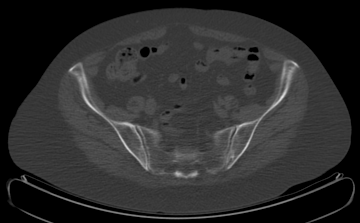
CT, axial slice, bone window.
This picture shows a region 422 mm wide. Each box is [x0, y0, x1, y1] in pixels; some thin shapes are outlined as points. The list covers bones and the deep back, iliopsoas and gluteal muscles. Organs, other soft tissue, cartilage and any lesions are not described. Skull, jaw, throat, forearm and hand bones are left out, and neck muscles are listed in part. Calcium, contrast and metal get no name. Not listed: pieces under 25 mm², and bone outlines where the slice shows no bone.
Pelvic level.
The left ilium is at outline 285,60 293,61 298,66 286,94 260,120 247,147 226,169 225,156 235,131 234,127 256,119 272,104 280,90. The right ilium is at outline 78,63 82,64 90,96 95,104 113,120 128,122 137,127 145,150 147,169 127,150 112,126 84,101 78,82 68,72. Sacrum at [138, 127, 233, 174] and [171, 169, 197, 177]. Left deep back muscles: [199, 175, 213, 183]. Right deep back muscles at [159, 173, 181, 184]. Left gluteus maximus at outline 290,130 294,132 294,136 279,156 245,175 230,176 256,149. Right gluteus maximus: outline 75,135 93,140 137,164 151,178 152,183 139,183 99,166 80,150 74,141. The left gluteus medius is at outline 299,81 304,83 306,89 301,116 252,146 252,140 260,126 286,103. The right gluteus medius is at outline 64,93 109,130 119,140 122,148 117,149 70,125 59,107 60,96. Right gluteus minimus at [71, 82, 85, 107]. Left iliopsoas: outline 277,80 280,89 276,98 266,109 250,119 239,120 235,112 225,109 221,103 227,96 237,100 238,110 263,103 273,92. The right iliopsoas is at [93, 95, 144, 121].